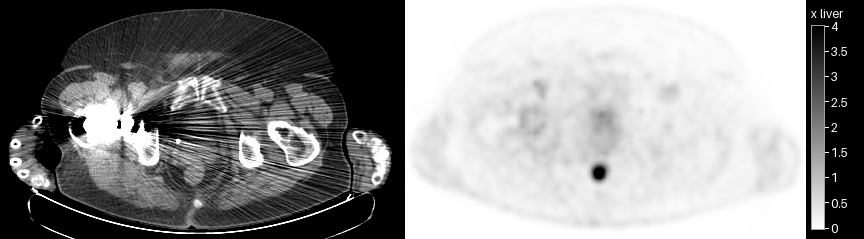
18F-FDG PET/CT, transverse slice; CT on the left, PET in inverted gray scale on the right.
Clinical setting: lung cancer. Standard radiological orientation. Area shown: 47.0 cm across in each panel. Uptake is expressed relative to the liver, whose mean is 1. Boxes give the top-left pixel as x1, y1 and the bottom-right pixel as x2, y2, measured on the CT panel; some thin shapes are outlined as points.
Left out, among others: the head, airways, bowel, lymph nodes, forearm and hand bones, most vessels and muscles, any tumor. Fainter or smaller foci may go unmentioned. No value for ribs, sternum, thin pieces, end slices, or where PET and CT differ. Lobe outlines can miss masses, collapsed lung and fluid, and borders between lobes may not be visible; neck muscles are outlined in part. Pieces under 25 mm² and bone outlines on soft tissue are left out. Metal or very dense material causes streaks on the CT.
The slice passes through the pelvis.
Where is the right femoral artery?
At x1=129 y1=84 x2=135 y2=91.
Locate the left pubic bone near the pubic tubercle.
At x1=202 y1=76 x2=219 y2=98.
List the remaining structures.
Left ischium: x1=239 y1=133 x2=263 y2=168; about 0.6 x liver
Right pubis: x1=173 y1=78 x2=197 y2=106
Left femoral artery: x1=265 y1=91 x2=271 y2=97
Right gluteus maximus: x1=85 y1=156 x2=174 y2=209; about 0.4 x liver
Left femur: x1=267 y1=120 x2=318 y2=166; about 0.3 x liver
Left iliopsoas muscle: x1=272 y1=101 x2=292 y2=118; about 0.3 x liver
Left superior pubic ramus: x1=220 y1=102 x2=224 y2=109
Coccyx or lowest sacrum: x1=194 y1=200 x2=201 y2=206
Right pelvic bone: x1=127 y1=128 x2=158 y2=165; about 0.7 x liver
Left femoral vein: x1=255 y1=87 x2=263 y2=96
Left gluteus maximus: x1=217 y1=169 x2=307 y2=208; about 0.3 x liver
Right femur: x1=71 y1=111 x2=133 y2=148; about 0.4 x liver
Right femoral vein: x1=136 y1=84 x2=143 y2=92
There is also increased uptake at x1=187 y1=164 x2=201 y2=180 (peak above the display maximum of 4 x liver), outside the named organs.